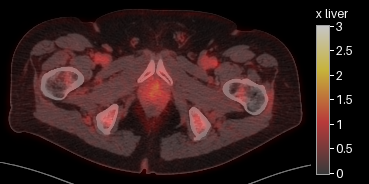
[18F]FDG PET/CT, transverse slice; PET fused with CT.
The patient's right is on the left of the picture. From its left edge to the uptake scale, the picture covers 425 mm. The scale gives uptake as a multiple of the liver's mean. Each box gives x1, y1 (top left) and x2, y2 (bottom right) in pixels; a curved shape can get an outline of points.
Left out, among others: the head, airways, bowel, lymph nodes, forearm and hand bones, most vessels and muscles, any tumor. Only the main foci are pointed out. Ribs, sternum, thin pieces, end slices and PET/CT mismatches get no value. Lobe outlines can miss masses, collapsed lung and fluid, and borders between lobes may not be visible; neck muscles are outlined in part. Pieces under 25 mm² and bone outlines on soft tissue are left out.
Pelvic level.
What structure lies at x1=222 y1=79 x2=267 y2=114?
Left femur, about 0.3 x liver.
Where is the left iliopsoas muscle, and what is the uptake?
At x1=216 y1=63 x2=239 y2=77; about 0.3 x liver.
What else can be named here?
Left ischium: x1=189 y1=107 x2=210 y2=140; about 0.7 x liver
Left gluteus maximus: outline 261,115 267,115 268,118 264,127 215,150 170,159 164,155 164,142 168,137 177,135 192,142 201,142 208,139 227,122 257,118; about 0.2 x liver
Right iliopsoas muscle: x1=73 y1=56 x2=91 y2=71; about 0.2 x liver
Left body of the pubic bone: x1=156 y1=58 x2=171 y2=85; about 0.7 x liver
Right gluteus maximus: outline 41,99 58,108 75,112 89,128 103,135 119,133 132,135 135,139 132,150 128,153 114,152 42,120 36,113 36,103; about 0.2 x liver
Right femur: x1=41 y1=67 x2=83 y2=99; about 0.4 x liver
Right body of the pubic bone: x1=137 y1=60 x2=154 y2=82
Right ischium: x1=96 y1=105 x2=118 y2=134; about 0.7 x liver